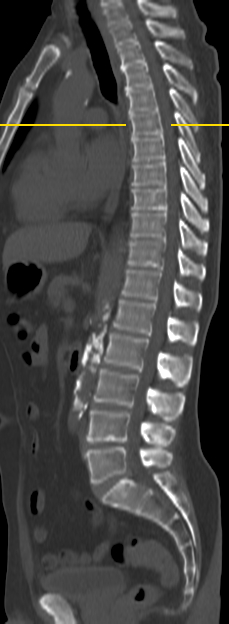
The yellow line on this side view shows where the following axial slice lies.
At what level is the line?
The line crosses the T6 vertebral body.
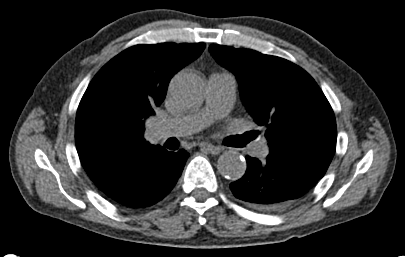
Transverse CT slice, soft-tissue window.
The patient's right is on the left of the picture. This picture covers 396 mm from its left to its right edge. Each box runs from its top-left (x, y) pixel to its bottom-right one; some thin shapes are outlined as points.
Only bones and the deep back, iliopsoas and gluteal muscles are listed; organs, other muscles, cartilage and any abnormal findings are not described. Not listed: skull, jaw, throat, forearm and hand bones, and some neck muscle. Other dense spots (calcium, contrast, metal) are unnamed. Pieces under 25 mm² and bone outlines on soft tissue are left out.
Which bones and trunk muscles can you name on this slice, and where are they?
Structures:
- Part of T5: (199, 215) to (204, 224)
- T6 vertebra: (184, 157) to (216, 193) and (181, 197) to (216, 213)
- Left 3rd rib: (265, 42) to (295, 61)
- Left 4th rib: (322, 85) to (340, 111)
- Left 5th rib: (336, 132) to (346, 154)
- Left 6th rib: (314, 175) to (332, 202)
- Left 7th rib: (231, 205) to (278, 224)
- Right 3rd rib: (125, 35) to (146, 47)
- Right 4th rib: (70, 77) to (87, 113)
- Right 5th rib: (67, 146) to (79, 174)
- Right 6th rib: (88, 192) to (118, 219)
- Sternum: (192, 28) to (224, 43)
- Left scapula: outline (369, 151) (372, 153) (369, 167) (357, 174) (336, 200) (324, 206) (324, 202) (332, 198) (353, 177) (358, 163)
- Right scapula: outline (37, 150) (47, 157) (58, 174) (63, 190) (70, 197) (81, 201) (84, 207) (71, 201) (61, 191) (55, 175) (38, 165) (35, 159)
- Left deep back muscles: (208, 208) to (243, 230)
- Right deep back muscles: (159, 208) to (196, 230)